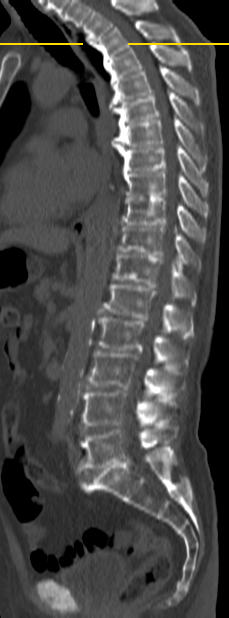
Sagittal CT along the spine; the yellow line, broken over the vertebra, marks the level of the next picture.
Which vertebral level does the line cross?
The slice is at T3.
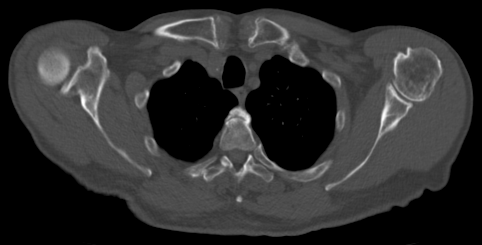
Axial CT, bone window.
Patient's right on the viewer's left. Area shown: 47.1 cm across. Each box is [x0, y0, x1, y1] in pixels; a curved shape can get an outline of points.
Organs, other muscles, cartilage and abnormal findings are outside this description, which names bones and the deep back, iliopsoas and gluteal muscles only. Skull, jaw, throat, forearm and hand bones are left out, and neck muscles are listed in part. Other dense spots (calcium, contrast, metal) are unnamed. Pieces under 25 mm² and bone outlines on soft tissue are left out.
Part of T2 at [228, 106, 243, 117]. T3 vertebra: [219, 111, 255, 150]. The part of T4 is at outline 250,154 256,165 263,166 272,174 270,181 265,181 252,171 247,171 239,179 241,175 236,172 241,171 and [204, 155, 232, 179]. Left 1st rib: [284, 40, 309, 65]. Left 2nd rib at [322, 71, 340, 87]. The left 3rd rib is at [336, 111, 344, 131]. Left 4th rib: outline 258,145 270,161 285,171 304,171 324,162 330,164 317,178 298,181 263,165 255,156. The right 1st rib is at [164, 62, 180, 76]. The right 2nd rib is at [134, 91, 149, 108]. The right 3rd rib is at [145, 137, 158, 156]. Right 4th rib at [190, 160, 212, 176]. Left clavicle at [248, 18, 292, 47]. Right clavicle: [153, 17, 219, 47]. The left humerus is at [392, 47, 442, 101]. The right humerus is at [36, 46, 70, 86]. The left scapula is at outline 389,82 412,106 395,127 379,139 356,171 326,189 326,184 343,178 370,151 377,136 385,87. Right scapula at outline 94,46 105,58 109,71 99,103 101,125 117,147 124,149 137,164 150,169 149,174 109,145 93,119 79,106 77,95 59,93 68,76 86,62 88,49. Left deep back muscles at [244, 175, 275, 199]. Right deep back muscles: [198, 174, 233, 198].